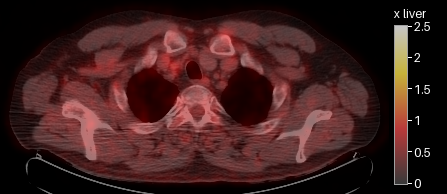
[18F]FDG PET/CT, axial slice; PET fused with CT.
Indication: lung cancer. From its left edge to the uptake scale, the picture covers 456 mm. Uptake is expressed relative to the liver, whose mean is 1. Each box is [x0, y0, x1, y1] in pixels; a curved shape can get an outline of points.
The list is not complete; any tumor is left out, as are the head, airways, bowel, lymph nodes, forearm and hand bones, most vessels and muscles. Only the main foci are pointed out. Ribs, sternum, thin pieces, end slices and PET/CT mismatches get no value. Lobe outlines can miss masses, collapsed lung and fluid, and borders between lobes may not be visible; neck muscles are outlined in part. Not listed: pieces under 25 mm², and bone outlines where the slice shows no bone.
The slice passes through the thoracic inlet.
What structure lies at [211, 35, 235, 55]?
Left clavicle, mean uptake 0.6 times the liver's.
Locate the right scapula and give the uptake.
Outline 75,98 97,112 110,128 98,128 93,133 94,158 87,157 85,153 81,123 62,113 63,105; mean uptake 0.6 times the liver's.
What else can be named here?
Left thyroid lobe: [196, 53, 216, 70]; mean uptake 0.5 times the liver's
Left upper lobe: [222, 68, 271, 125]; mean uptake 0.2 times the liver's
Vertebrae (parts of two levels): [182, 85, 210, 103] and [200, 101, 223, 124] and [168, 106, 192, 129]
Right clavicle: [162, 31, 185, 52]; mean uptake 0.5 times the liver's
Left scapula: outline 316,109 328,110 331,114 329,118 313,124 304,148 306,157 298,161 296,157 299,138 294,135 281,136 300,127 308,114; mean uptake 0.4 times the liver's
Right ribs: [136, 51, 155, 70] and [114, 89, 127, 110] and outline 178,98 181,101 181,107 167,123 163,121 156,130 151,132 143,133 134,130 135,125 153,123 162,119 177,103
Left deep back muscles: [201, 126, 229, 152]; mean uptake 0.4 times the liver's
Right deep back muscles: [164, 125, 191, 150]; mean uptake 0.4 times the liver's
Right upper lobe: [129, 69, 176, 121]; mean uptake 0.3 times the liver's
Left ribs: [241, 54, 261, 73] and [272, 86, 285, 108] and [211, 97, 224, 112] and [253, 119, 276, 134]